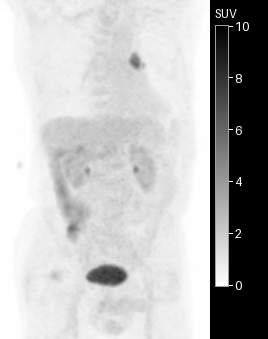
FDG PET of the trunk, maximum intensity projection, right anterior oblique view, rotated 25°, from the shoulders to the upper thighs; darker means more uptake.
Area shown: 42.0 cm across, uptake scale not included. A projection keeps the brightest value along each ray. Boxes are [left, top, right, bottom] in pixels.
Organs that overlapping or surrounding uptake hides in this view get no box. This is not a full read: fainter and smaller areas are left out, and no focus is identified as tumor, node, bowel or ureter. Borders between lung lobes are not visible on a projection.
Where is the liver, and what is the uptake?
At [39, 116, 151, 167]; projected value about SUV 2.1.
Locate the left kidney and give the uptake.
At [124, 143, 160, 200]; peak SUV 4.8 in this picture.
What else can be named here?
Right kidney: [57, 140, 94, 197]; peak SUV 4.4 in this picture
Urinary bladder: [83, 262, 129, 288]; peak SUV 8.1 in this picture
There is a focus of increased uptake over the pulmonary artery (peak SUV 5.9 in this picture), at [127, 53, 141, 71].
Further increased uptake at [67, 223, 78, 233] (peak SUV 5.6 in this picture) lies outside the named organs, though on this projection it may overlap them.